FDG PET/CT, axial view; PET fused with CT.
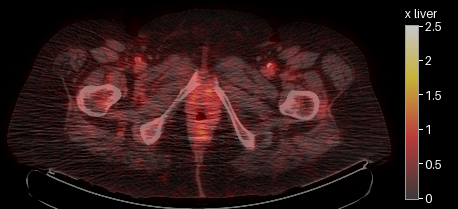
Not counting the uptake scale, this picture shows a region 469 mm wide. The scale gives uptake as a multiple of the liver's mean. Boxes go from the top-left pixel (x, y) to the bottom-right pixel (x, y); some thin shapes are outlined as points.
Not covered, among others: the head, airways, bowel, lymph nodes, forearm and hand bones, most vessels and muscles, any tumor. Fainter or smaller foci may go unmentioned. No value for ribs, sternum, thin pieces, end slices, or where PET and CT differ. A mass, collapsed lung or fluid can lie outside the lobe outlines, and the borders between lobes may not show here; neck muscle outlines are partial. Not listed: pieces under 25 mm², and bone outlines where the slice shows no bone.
Pelvis.
Structures:
- Left gluteus maximus: (234, 124) to (335, 175); mean uptake 0.2 times the liver's
- Right gluteus maximus: (69, 118) to (168, 169); mean uptake 0.2 times the liver's
- Left iliopsoas: (284, 84) to (291, 91)
- Right iliopsoas: (110, 72) to (123, 85)
- Left inferior pubic (ischiopubic) ramus and ischium: outline (213, 80) (227, 97) (238, 121) (254, 136) (252, 148) (247, 148) (238, 138) (229, 114) (209, 85)
- Right ischium and pubic bone: outline (195, 73) (198, 84) (168, 113) (158, 138) (152, 143) (144, 142) (141, 126) (160, 117); mean uptake 0.5 times the liver's
- Left femur: (280, 90) to (319, 119); mean uptake 0.4 times the liver's
- Right femur: (78, 84) to (120, 115); mean uptake 0.5 times the liver's